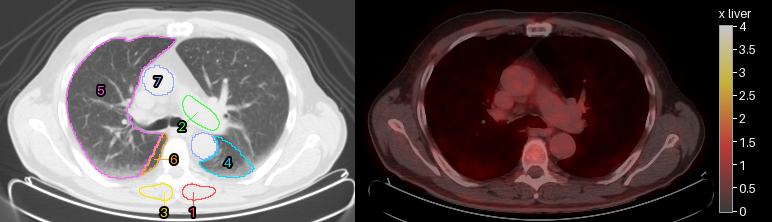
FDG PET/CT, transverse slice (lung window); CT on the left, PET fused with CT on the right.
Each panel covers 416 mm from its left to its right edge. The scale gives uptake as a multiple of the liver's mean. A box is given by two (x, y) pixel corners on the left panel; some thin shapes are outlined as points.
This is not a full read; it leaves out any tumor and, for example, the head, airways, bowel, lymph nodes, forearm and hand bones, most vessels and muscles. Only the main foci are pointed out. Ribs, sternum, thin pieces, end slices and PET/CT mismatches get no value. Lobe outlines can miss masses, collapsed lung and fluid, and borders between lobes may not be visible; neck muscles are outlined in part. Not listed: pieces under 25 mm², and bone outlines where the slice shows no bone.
The slice passes through the chest.
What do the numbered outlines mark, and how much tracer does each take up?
1: left deep back muscles, mean uptake 0.3 times the liver's
2: pulmonary artery, mean uptake 0.8 times the liver's
3: right deep back muscles, mean uptake 0.3 times the liver's
4: left lower lobe, mean uptake 0.4 times the liver's
5: right upper lobe, mean uptake 0.3 times the liver's
6: right lower lobe
7: aorta, mean uptake 0.8 times the liver's
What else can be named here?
Left upper lobe: (176, 37)-(289, 168); mean uptake 0.3 times the liver's
Left scapula: outline (311, 134) (318, 136) (314, 145) (305, 148) (289, 166) (276, 173) (269, 183) (266, 184) (274, 172) (287, 165) (299, 153)
Right scapula: outline (32, 119) (39, 120) (43, 124) (53, 145) (70, 164) (78, 169) (80, 174) (72, 169) (56, 152) (47, 136) (30, 124)
Sternum: (167, 23)-(192, 35)
Vertebra: (156, 141)-(205, 188); mean uptake 1.1 times the liver's
Right ribs: (90, 33)-(115, 50) and (62, 64)-(73, 88) and (58, 105)-(66, 131) and outline (75, 154) (80, 155) (105, 181) (117, 185) (106, 186) (99, 183) (84, 170)
Left ribs: (252, 39)-(275, 58) and (286, 76)-(295, 94) and (287, 110)-(295, 132) and outline (277, 152) (280, 152) (279, 156) (265, 173) (249, 183) (239, 183) (249, 180)